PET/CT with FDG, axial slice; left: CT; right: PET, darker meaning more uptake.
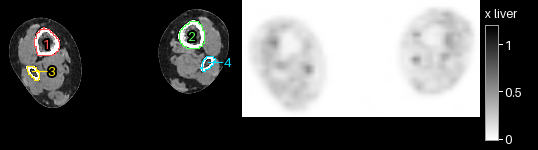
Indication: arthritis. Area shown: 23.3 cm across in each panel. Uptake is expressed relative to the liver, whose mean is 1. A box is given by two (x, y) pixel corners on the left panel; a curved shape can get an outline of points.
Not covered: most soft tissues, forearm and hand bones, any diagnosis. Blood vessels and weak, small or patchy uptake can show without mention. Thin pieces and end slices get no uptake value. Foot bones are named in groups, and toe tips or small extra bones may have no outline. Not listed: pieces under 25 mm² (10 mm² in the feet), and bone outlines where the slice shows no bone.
The slice passes through the lower legs.
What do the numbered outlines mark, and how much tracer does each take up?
1: right tibia, about 0.1 x liver
2: left tibia, about 0.1 x liver
3: right fibula
4: left fibula